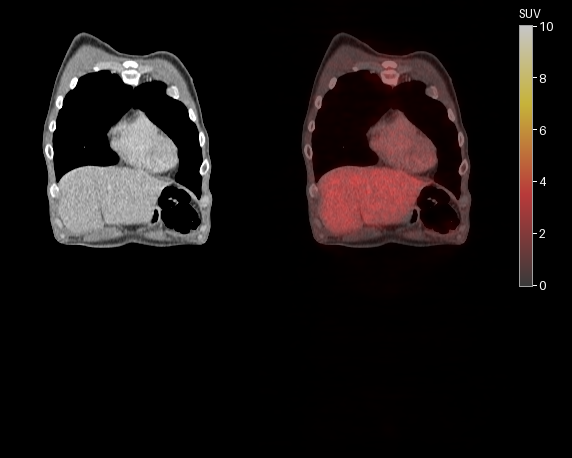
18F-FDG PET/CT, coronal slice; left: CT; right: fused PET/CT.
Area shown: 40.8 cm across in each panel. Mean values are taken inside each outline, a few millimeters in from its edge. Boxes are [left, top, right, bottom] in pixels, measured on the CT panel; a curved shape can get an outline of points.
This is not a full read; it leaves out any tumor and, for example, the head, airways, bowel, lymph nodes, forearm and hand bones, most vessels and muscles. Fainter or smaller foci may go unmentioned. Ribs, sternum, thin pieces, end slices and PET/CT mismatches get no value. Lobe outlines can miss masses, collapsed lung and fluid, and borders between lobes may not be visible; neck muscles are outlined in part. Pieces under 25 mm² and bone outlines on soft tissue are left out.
The plane lies in the front part of the trunk.
Anatomy and uptake:
Liver: [57, 165, 167, 232]; SUVmean about 2.7
Left lower lobe: [191, 188, 200, 196]
Right lower lobe: [55, 169, 63, 179]
Right middle lobe: [53, 101, 124, 170]; SUVmean about 0.3
Left upper lobe: [133, 81, 201, 189]; SUVmean about 0.4
Right upper lobe: [64, 71, 131, 110]; SUVmean about 0.4
Stomach: [147, 205, 160, 224]
Myocardium: [152, 135, 179, 170]
Left ventricle: [160, 143, 175, 166]; SUVmean about 1.7
Right ventricle: [113, 111, 162, 172]; SUVmean about 1.7
Sternum: [122, 60, 138, 85]
Right ribs: [70, 79, 75, 87] and [56, 96, 61, 108] and [49, 122, 54, 130] and [45, 145, 52, 157] and [50, 184, 56, 196]
Left ribs: [172, 86, 178, 98] and [190, 109, 194, 119] and [200, 133, 203, 145] and [200, 160, 208, 174]